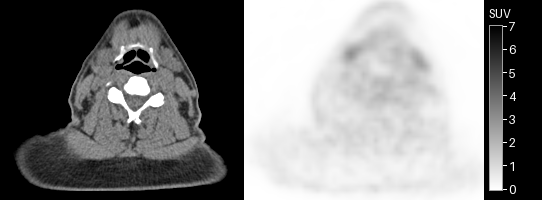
18F-FDG PET/CT, transverse slice; CT on the left, PET in inverted gray scale on the right.
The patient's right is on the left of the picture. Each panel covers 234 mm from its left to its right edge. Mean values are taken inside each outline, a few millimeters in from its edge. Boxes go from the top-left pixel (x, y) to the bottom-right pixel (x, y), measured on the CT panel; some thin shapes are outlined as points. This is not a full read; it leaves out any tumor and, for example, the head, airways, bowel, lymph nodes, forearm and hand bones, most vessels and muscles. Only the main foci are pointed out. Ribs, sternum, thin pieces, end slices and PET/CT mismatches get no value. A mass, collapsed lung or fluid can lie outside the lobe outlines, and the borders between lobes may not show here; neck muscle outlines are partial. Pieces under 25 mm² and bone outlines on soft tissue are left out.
Middle of the neck.
Outlined structures:
- Cervical vertebrae (parts of two levels): (127, 77) to (147, 94) and (108, 87) to (128, 108) and (138, 94) to (163, 111) and (128, 110) to (139, 123)